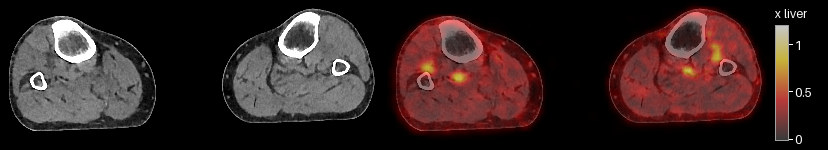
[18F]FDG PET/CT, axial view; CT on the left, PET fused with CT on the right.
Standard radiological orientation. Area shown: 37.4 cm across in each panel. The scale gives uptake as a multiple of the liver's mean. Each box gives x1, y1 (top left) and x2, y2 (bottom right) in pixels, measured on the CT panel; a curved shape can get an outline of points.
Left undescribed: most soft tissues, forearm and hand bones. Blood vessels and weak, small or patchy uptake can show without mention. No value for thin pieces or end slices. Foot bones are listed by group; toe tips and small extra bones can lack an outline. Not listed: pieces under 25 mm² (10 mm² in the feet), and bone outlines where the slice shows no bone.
The slice passes through the lower legs.
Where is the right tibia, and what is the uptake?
At x1=52 y1=18 x2=95 y2=63; about 0.1 x liver.
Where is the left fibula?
At x1=333 y1=58 x2=349 y2=75.
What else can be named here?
Right fibula: x1=30 y1=72 x2=46 y2=89
Left tibia: x1=279 y1=12 x2=320 y2=57; about 0.1 x liver